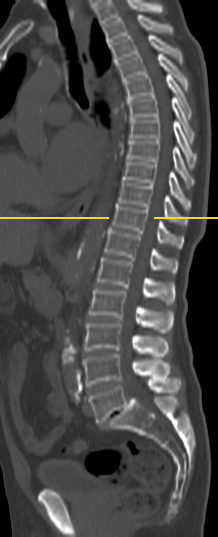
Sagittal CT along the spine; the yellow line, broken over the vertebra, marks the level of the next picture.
Level: T11.
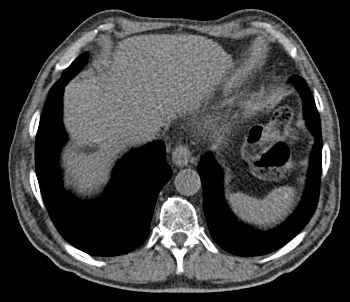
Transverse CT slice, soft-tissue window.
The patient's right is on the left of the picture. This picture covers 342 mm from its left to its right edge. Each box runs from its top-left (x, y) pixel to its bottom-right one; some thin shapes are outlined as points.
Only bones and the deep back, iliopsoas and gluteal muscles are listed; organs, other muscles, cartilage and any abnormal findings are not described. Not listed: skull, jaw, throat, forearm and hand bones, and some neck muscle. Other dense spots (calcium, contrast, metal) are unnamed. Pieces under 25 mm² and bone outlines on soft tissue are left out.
[{"structure": "part of T10", "location": "(173, 248) to (186, 272)"}, {"structure": "T11", "location": "(159, 197) to (198, 244)"}, {"structure": "left rib 8", "location": "(315, 88) to (321, 109)"}, {"structure": "left rib 9", "location": "(322, 144) to (329, 173)"}, {"structure": "left rib 10", "location": "(262, 231) to (304, 261)"}, {"structure": "left rib 11", "location": "(197, 228) to (217, 252)"}, {"structure": "right rib 8", "location": "(30, 110) to (38, 133)"}, {"structure": "right rib 9", "location": "(30, 170) to (41, 204)"}, {"structure": "right rib 10", "location": "(64, 244) to (103, 264)"}, {"structure": "right rib 11", "location": "(147, 228) to (160, 246)"}, {"structure": "left paraspinal muscles", "location": "(185, 251) to (244, 278)"}, {"structure": "right paraspinal muscles", "location": "(116, 251) to (173, 278)"}]